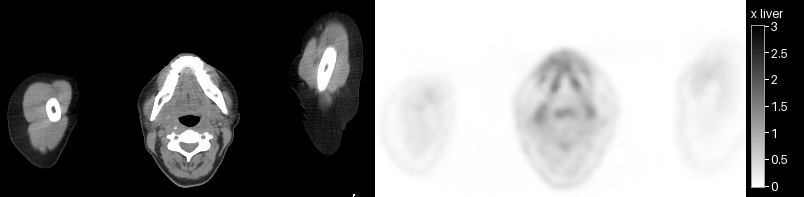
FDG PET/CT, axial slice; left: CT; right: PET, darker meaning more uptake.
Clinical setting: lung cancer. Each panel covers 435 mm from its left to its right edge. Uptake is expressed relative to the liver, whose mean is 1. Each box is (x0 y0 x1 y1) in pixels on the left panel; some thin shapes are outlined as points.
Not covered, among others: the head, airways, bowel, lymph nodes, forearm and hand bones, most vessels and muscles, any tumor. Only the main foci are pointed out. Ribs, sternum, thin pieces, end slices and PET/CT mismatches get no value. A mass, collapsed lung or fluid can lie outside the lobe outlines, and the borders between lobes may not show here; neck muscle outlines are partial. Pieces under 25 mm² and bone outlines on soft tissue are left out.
Level of the middle cervical spine.
Anatomy and uptake:
Left humerus: (317 48 335 88); mean uptake 0.4 times the liver's
Right humerus: (46 98 60 121); mean uptake 0.2 times the liver's
Cervical vertebra: (168 130 211 160)
There is a focus of increased uptake at the level of the middle of the neck, over 4 cm in front of the spine (peak uptake 1.5 times the liver's mean), at (198 80 202 86). Focal uptake at the level of the middle of the neck, over 4 cm in front of the spine, at (178 84 181 88): peak uptake 1.5 times the liver's mean.